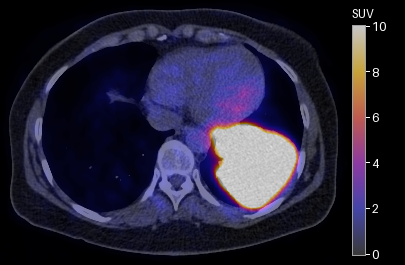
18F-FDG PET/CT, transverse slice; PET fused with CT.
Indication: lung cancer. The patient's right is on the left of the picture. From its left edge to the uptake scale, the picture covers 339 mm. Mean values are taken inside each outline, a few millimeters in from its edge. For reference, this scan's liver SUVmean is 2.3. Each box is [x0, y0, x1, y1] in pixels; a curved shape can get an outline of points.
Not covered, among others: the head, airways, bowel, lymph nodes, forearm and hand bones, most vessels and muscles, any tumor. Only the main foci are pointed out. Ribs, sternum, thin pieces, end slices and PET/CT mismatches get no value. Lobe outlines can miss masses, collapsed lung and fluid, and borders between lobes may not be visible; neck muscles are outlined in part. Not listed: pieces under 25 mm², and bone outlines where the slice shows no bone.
Chest.
The lower lobe of the left lung is at [244, 91, 300, 161] and outline 212,142 222,158 215,170 216,176 239,202 237,205 218,198 201,174 200,165 208,156 and [266, 171, 291, 202]. Lower lobe of the right lung [43, 83, 173, 210]: mean SUV 0.5, well below the liver. Middle lobe of the right lung, [49, 43, 154, 98], mean SUV 0.3, well below the liver. Upper lobe of the left lung at outline 258,54 276,63 293,83 302,120 300,139 294,133 297,105 284,94 266,91 265,66. Heart muscle outline 232,48 247,49 264,69 264,98 259,107 242,121 225,127 204,124 192,113 192,94 209,68: mean SUV 1.9, below the liver. Right atrium [148, 80, 179, 107]: mean SUV 1.6, below the liver. Left ventricle, [203, 54, 257, 114], mean SUV 2.3, similar to the liver. The right ventricle is at [155, 48, 231, 99], mean SUV 1.4, below the liver. Aorta, [186, 129, 210, 153], mean SUV 2.2, similar to the liver. IVC, [148, 108, 180, 130], mean SUV 1.0, below the liver. Left paraspinal muscles, [180, 195, 227, 222], mean SUV 0.9. Right paraspinal muscles [128, 195, 171, 224]: mean SUV 1.1. The vertebrae (parts of two levels) are at outline 172,140 176,140 190,151 193,157 191,167 188,155 180,151 177,153 176,148 173,153 169,150 167,154 163,155 160,165 158,152 164,143 and [160, 169, 183, 187] and [181, 177, 191, 187] and [160, 186, 191, 208]. Right ribs: [46, 68, 65, 91] and [35, 119, 42, 142] and [43, 160, 53, 185] and [141, 170, 159, 200] and [74, 205, 110, 221]. Left ribs at [278, 62, 297, 82] and [300, 105, 308, 127] and [297, 152, 304, 178] and [193, 170, 219, 205] and [243, 199, 280, 218].
An area of increased uptake lies in the chest, left of the midline, next to the lower lobe of the left lung, covering [207, 123, 299, 211]; peak above the display maximum of SUV 10.